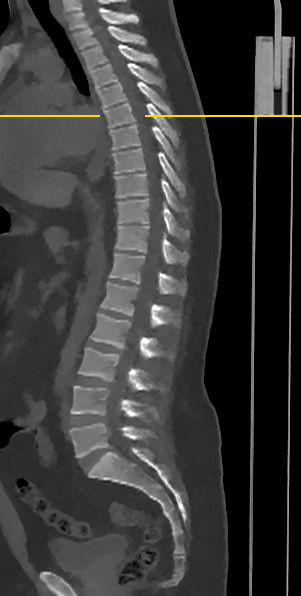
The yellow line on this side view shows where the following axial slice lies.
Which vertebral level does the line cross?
Level: T6.
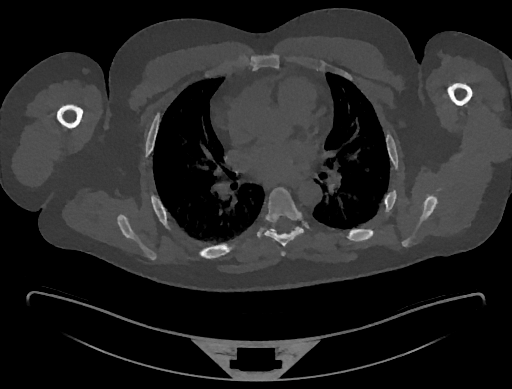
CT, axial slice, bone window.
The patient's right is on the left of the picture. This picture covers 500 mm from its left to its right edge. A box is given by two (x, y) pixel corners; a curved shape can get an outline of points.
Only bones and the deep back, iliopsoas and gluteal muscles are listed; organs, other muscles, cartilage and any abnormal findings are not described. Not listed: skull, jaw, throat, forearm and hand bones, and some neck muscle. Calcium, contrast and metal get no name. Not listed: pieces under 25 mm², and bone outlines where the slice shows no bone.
The T6 vertebra is at (265, 188)-(298, 222) and (265, 229)-(303, 247). Left 3rd rib: (317, 61)-(353, 82). Left 4th rib: (386, 135)-(397, 169). Left 5th rib at (385, 190)-(394, 213). The left 6th rib is at (344, 229)-(371, 240). The left 7th rib is at (299, 214)-(308, 227). Right 4th rib: (144, 115)-(159, 159). Right 5th rib at (152, 197)-(170, 230). Right 6th rib: (201, 241)-(237, 257). Sternum at (250, 54)-(278, 70). Left humerus at (448, 82)-(472, 104). Right humerus: (55, 103)-(82, 127). Left scapula: outline (428, 196) (435, 197) (435, 208) (429, 218) (421, 223) (409, 244) (402, 244) (418, 227). Right scapula at outline (120, 215) (125, 215) (131, 230) (144, 246) (154, 252) (154, 257) (147, 256) (139, 245) (126, 238) (118, 225). Left deep back muscles at (289, 235)-(331, 254). Right deep back muscles at (238, 238)-(279, 260).